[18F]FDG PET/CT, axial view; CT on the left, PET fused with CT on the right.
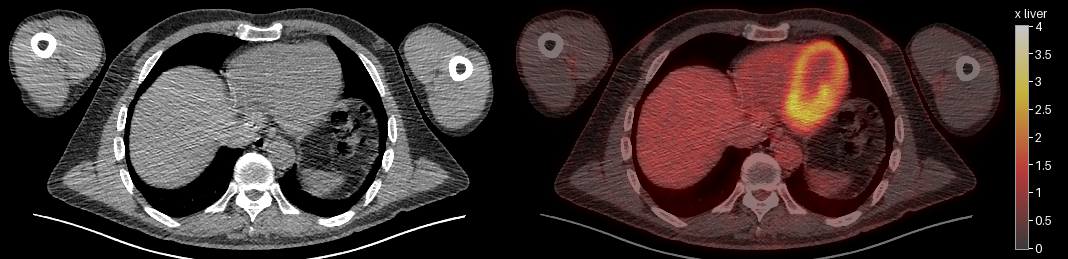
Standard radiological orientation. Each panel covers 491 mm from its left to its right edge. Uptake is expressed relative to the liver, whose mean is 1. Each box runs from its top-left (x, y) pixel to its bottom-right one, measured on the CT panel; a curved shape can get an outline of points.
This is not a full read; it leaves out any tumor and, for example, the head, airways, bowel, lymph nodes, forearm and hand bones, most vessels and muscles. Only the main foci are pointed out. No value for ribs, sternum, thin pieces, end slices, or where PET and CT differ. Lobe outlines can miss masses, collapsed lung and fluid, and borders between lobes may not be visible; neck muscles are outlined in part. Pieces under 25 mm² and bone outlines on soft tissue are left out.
Lower chest and upper abdomen.
Outlined structures:
- Liver: (132, 69) to (229, 181); mean uptake on this slice 1.0 times the whole liver's mean
- Left lower lobe: outline (355, 76) (364, 81) (366, 94) (383, 105) (387, 124) (383, 157) (374, 180) (351, 207) (338, 215) (321, 217) (290, 201) (282, 192) (279, 179) (298, 167) (308, 186) (316, 193) (340, 194) (351, 193) (364, 178) (378, 152) (378, 130) (368, 106) (360, 100) (344, 100) (347, 92) (345, 78); mean uptake 0.4 times the liver's
- Right lower lobe: outline (135, 96) (139, 100) (129, 127) (129, 158) (146, 181) (180, 184) (197, 175) (216, 148) (242, 151) (232, 165) (225, 192) (199, 212) (186, 217) (170, 217) (155, 209) (135, 187) (124, 144) (127, 110); mean uptake 0.4 times the liver's
- Right middle lobe: outline (200, 33) (215, 33) (246, 41) (225, 56) (217, 74) (192, 66) (173, 68) (137, 97) (158, 58) (178, 42); mean uptake 0.1 times the liver's
- Left upper lobe: outline (329, 36) (360, 59) (380, 100) (367, 94) (365, 81) (360, 75) (345, 77) (341, 59) (327, 40)
- Spleen: (310, 171) to (331, 183)
- Myocardium: outline (311, 43) (322, 43) (333, 51) (341, 68) (341, 84) (328, 115) (307, 133) (291, 135) (274, 121) (269, 108) (289, 63); mean uptake 1.8 times the liver's
- Right atrium: (235, 100) to (254, 119)
- Left ventricle: (286, 51) to (331, 119); mean uptake 1.6 times the liver's
- Right ventricle: (229, 43) to (307, 112); mean uptake 0.9 times the liver's
- Aorta: (269, 144) to (295, 170); mean uptake 0.9 times the liver's
- Inferior vena cava: (223, 124) to (255, 147); mean uptake 0.8 times the liver's
- Left deep back muscles: (257, 210) to (307, 233); mean uptake 0.4 times the liver's
- Right deep back muscles: (200, 208) to (247, 232); mean uptake 0.3 times the liver's
- Left humerus: (449, 56) to (472, 80); mean uptake 0.1 times the liver's
- Right humerus: (31, 32) to (56, 58); mean uptake 0.1 times the liver's
- Sternum: (242, 25) to (279, 40)
- Vertebrae (parts of two levels): (235, 153) to (270, 169) and (249, 183) to (267, 189) and (237, 191) to (270, 202) and (237, 199) to (270, 219)
- Right ribs: (140, 51) to (160, 79) and (117, 106) to (127, 130) and (114, 137) to (124, 159) and (120, 170) to (131, 193) and (206, 183) to (236, 212) and (145, 208) to (177, 226)
- Left ribs: (359, 54) to (384, 93) and (388, 116) to (396, 141) and (382, 150) to (393, 170) and (365, 180) to (381, 204) and outline (275, 184) (284, 199) (298, 213) (289, 214) (283, 212) (272, 194) (272, 188) and (320, 211) to (353, 226)